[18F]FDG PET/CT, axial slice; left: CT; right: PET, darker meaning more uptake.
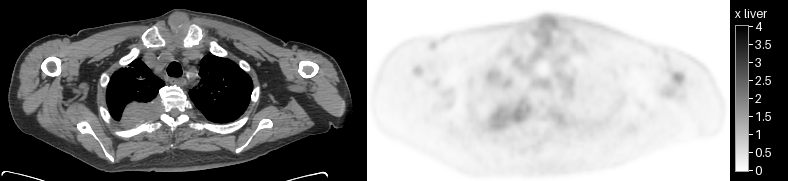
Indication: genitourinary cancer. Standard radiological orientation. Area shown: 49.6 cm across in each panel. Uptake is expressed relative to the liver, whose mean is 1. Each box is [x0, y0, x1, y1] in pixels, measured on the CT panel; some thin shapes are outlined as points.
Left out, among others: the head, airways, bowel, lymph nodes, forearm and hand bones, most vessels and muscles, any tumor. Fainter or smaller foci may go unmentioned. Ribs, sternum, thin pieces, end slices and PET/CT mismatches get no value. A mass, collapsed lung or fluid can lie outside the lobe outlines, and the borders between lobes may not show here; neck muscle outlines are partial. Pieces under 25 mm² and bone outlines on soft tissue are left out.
The slice passes through the chest.
Upper lobe of the left lung [189, 55, 250, 121]: about 0.4 x liver. Upper lobe of the right lung, [108, 60, 162, 118], about 0.6 x liver. The left paraspinal muscles are at [177, 125, 200, 143], about 0.5 x liver. Right paraspinal muscles [148, 126, 170, 145]: about 0.4 x liver. The left clavicle is at [184, 25, 204, 46], about 0.7 x liver. The right clavicle is at [141, 27, 164, 47], about 0.5 x liver. Left humerus [298, 61, 318, 77]: about 0.5 x liver. Right humerus, [41, 56, 60, 75], about 0.5 x liver. Left scapula at outline 264,118 271,121 271,127 259,129 252,136 249,142 241,150 237,151 236,149 247,142 255,132 261,120. Right scapula outline 82,121 86,121 89,124 104,149 112,157 112,160 105,154 103,149 100,148 100,143 91,134 82,133 78,129 78,124: about 0.4 x liver. The vertebrae (parts of three levels) are at [160, 85, 184, 96] and [164, 98, 184, 111] and [161, 115, 172, 119] and [179, 115, 188, 119] and [162, 118, 185, 130] and [149, 124, 160, 131] and [190, 124, 197, 128], about 0.6 x liver. The right ribs are at [119, 49, 138, 64] and [101, 74, 109, 85] and [101, 107, 109, 121] and [116, 123, 149, 136]. The left ribs are at [211, 41, 226, 56] and [240, 61, 249, 70] and [251, 87, 258, 101] and [187, 102, 190, 107] and [200, 118, 247, 132].
Focal uptake in the chest, near the midline, next to the left clavicle, at [177, 19, 187, 25]: up to 1.5 x liver.